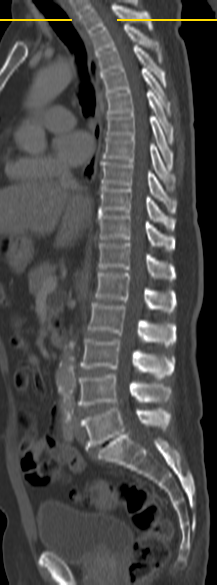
Sagittal CT along the spine; the yellow line, broken over the vertebra, marks the level of the next picture.
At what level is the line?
The line runs through the body of T2.
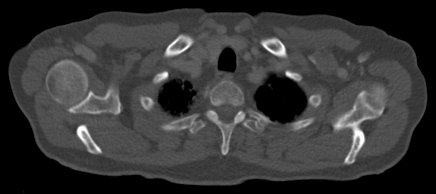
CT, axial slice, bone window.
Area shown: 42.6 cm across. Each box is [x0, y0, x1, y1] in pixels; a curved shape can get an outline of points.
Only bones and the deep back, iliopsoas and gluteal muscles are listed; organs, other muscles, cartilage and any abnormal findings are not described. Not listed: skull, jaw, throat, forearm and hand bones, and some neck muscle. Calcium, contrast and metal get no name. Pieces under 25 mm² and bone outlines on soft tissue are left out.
| Structure | Location |
|---|---|
| T2 | [209, 81, 243, 105] and outline 207,115 211,115 223,123 240,120 231,130 228,151 225,154 221,153 223,134 220,127 |
| part of T3 | [243, 120, 260, 133] and [191, 120, 203, 133] and [235, 110, 245, 120] and [207, 110, 217, 117] |
| left rib 1 | [286, 70, 300, 80] |
| left rib 2 | [309, 95, 320, 106] |
| left rib 3 | [247, 110, 271, 126] and [291, 118, 313, 129] |
| right rib 1 | [154, 71, 168, 83] |
| right rib 2 | [141, 97, 154, 109] |
| right rib 3 | [163, 114, 198, 129] |
| left clavicle | [260, 37, 287, 59] |
| right clavicle | [163, 34, 194, 60] |
| left humerus | [360, 84, 387, 110] |
| right humerus | [46, 59, 89, 107] |
| left scapula | outline 359,94 382,112 361,124 365,142 355,159 345,163 351,136 346,131 336,132 331,118 348,110 |
| right scapula | [64, 85, 120, 116] and [76, 123, 101, 153] |
| left paraspinal muscles | [232, 127, 259, 153] |
| right paraspinal muscles | [191, 124, 219, 148] |